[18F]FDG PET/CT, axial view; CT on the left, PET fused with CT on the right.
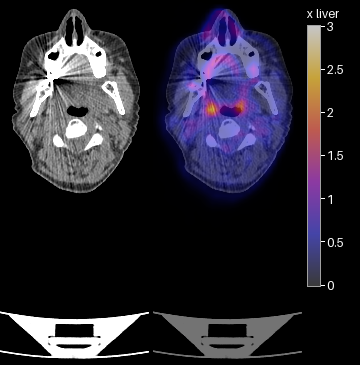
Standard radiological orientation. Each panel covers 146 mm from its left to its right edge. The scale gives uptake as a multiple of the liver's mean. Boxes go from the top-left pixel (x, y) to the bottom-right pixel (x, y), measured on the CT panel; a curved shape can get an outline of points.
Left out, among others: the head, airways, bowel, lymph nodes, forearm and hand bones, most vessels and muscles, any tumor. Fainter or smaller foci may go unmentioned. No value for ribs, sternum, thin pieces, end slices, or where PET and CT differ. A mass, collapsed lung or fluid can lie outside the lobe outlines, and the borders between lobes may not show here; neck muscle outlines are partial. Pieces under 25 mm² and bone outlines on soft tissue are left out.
Level of the middle cervical spine.
Anatomy and uptake:
- Cervical vertebrae (parts of two levels): (66, 119) to (86, 137) and (84, 133) to (101, 149) and (53, 135) to (60, 143) and (55, 141) to (65, 146)
There is a focus of increased uptake at the level of the middle of the neck, right of the midline, in front of the spine (peak uptake 2.5 times the liver's mean), at (52, 102) to (65, 115). Focal uptake at the level of the middle of the neck, left of the midline, in front of the spine, at (82, 100) to (91, 112): peak uptake 2.0 times the liver's mean.